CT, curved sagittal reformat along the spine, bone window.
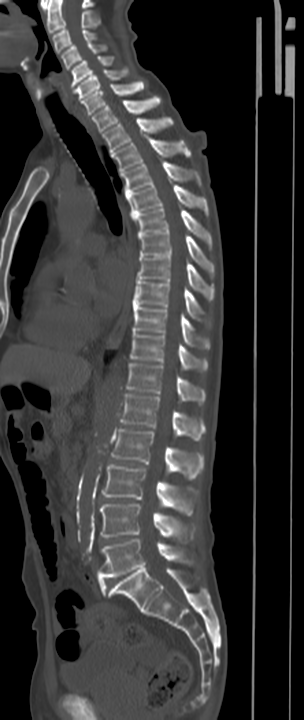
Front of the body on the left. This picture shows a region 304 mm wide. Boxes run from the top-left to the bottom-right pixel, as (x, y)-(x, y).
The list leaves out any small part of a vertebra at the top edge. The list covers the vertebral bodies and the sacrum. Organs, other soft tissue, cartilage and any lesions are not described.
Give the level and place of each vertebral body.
Vertebral bodies, top to bottom:
C2: (45, 0)-(66, 32) (only partly shown)
C3: (54, 31)-(70, 48)
C4: (63, 47)-(79, 65)
C5: (72, 63)-(88, 81)
C6: (78, 75)-(99, 95)
C7: (84, 93)-(103, 112)
T1: (95, 108)-(115, 129)
T2: (104, 127)-(129, 147)
T3: (115, 145)-(141, 169)
T4: (125, 167)-(151, 189)
T5: (132, 188)-(159, 210)
T6: (138, 210)-(166, 231)
T7: (141, 232)-(172, 255)
T8: (143, 258)-(170, 278)
T9: (140, 281)-(168, 304)
T10: (134, 307)-(166, 332)
T11: (131, 335)-(163, 360)
T12: (128, 364)-(162, 391)
L1: (121, 394)-(159, 426)
L2: (113, 430)-(152, 461)
L3: (105, 467)-(145, 498)
L4: (101, 504)-(138, 536)
L5: (104, 539)-(143, 576)
Sacrum and coccyx: (110, 565)-(221, 707)